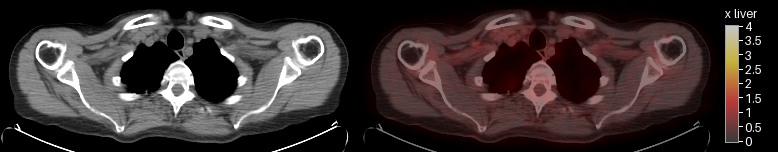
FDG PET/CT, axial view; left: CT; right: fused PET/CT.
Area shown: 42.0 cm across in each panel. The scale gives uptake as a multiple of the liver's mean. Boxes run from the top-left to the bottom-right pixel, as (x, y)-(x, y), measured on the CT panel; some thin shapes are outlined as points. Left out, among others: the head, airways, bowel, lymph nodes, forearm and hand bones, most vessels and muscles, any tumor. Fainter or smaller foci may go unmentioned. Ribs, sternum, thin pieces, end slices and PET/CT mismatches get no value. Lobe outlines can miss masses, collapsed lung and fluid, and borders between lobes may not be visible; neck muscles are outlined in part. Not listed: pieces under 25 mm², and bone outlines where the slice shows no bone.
Lower neck and top of the chest.
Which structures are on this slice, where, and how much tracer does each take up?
[{"structure": "left upper lobe", "location": "(186, 39)-(237, 101)", "uptake": "mean uptake 0.3 times the liver's"}, {"structure": "right upper lobe", "location": "(120, 42)-(177, 92)", "uptake": "mean uptake 0.3 times the liver's"}, {"structure": "left deep back muscles", "location": "(180, 102)-(203, 124)", "uptake": "mean uptake 0.3 times the liver's"}, {"structure": "right deep back muscles", "location": "(145, 97)-(171, 121)", "uptake": "mean uptake 0.4 times the liver's"}, {"structure": "left clavicle", "location": "(205, 17)-(233, 28)"}, {"structure": "right clavicle", "location": "(123, 15)-(152, 29)"}, {"structure": "left humerus", "location": "(291, 35)-(323, 69)", "uptake": "mean uptake 0.2 times the liver's"}, {"structure": "right humerus", "location": "(35, 40)-(69, 73)", "uptake": "mean uptake 0.2 times the liver's"}, {"structure": "left scapula", "location": "outline (286, 57) (290, 57) (301, 70) (300, 73) (283, 84) (264, 109) (244, 116) (236, 127) (235, 124) (243, 115) (260, 108) (272, 97)", "uptake": "mean uptake 0.4 times the liver's"}, {"structure": "right scapula", "location": "outline (69, 61) (74, 64) (80, 90) (86, 101) (122, 126) (120, 130) (107, 117) (88, 107) (75, 88) (58, 78) (57, 73)", "uptake": "mean uptake 0.5 times the liver's"}, {"structure": "vertebrae (parts of two levels)", "location": "(167, 61)-(190, 75) and (159, 76)-(192, 113)"}, {"structure": "right ribs", "location": "(122, 53)-(132, 61) and (114, 77)-(120, 85) and (121, 93)-(139, 99)"}, {"structure": "left ribs", "location": "(220, 50)-(233, 61) and (237, 77)-(245, 85) and (226, 96)-(239, 103)"}]